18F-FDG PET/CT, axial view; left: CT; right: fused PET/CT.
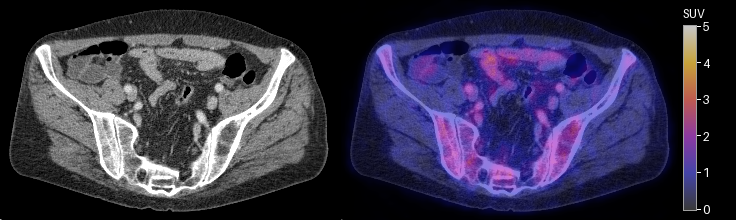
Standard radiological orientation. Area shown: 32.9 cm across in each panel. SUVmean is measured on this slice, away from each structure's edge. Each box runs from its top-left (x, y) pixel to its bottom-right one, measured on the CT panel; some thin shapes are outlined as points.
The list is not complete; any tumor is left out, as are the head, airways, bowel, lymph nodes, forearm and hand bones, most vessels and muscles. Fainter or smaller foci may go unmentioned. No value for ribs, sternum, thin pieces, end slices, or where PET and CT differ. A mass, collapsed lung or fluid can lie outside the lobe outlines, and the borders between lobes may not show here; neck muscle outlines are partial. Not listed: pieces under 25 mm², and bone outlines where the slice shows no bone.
Pelvic level.
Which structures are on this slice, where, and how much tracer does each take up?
Anatomy and uptake:
- Left iliac artery: (214, 84) to (222, 91)
- Right iliac artery: (123, 84) to (132, 91)
- Left iliac vein: (206, 96) to (216, 109)
- Right iliac vein: (126, 89) to (136, 100)
- Left gluteus maximus: outline (296, 135) (304, 136) (306, 141) (298, 159) (235, 185) (220, 185) (246, 161) (261, 157); SUVmean 0.6
- Right gluteus maximus: (48, 133) to (105, 182); SUVmean 0.6
- Left gluteus medius: outline (297, 73) (306, 76) (309, 84) (309, 99) (301, 123) (270, 145) (243, 152) (253, 133) (288, 102); SUVmean 0.7
- Right gluteus medius: (31, 73) to (95, 148); SUVmean 0.7
- Left gluteus minimus: outline (291, 67) (293, 74) (286, 99) (273, 114) (251, 128) (250, 121) (273, 102) (283, 75); SUVmean 0.8
- Left iliopsoas: outline (274, 61) (275, 66) (270, 70) (273, 79) (266, 92) (244, 111) (223, 114) (217, 95) (222, 90) (258, 83); SUVmean 0.9
- Right iliopsoas: (57, 70) to (122, 111); SUVmean 0.8
- Left ilium: outline (282, 49) (295, 56) (282, 73) (272, 101) (245, 123) (229, 162) (218, 177) (209, 182) (208, 164) (214, 128) (230, 116) (249, 109) (267, 92) (279, 66); SUVmean 1.8
- Right ilium: outline (43, 44) (50, 47) (50, 62) (59, 82) (89, 107) (97, 112) (112, 113) (115, 118) (113, 129) (121, 164) (118, 177) (105, 171) (100, 162) (94, 125) (88, 112) (43, 72) (36, 54); SUVmean 1.8
- Sacrum: outline (120, 118) (138, 130) (133, 151) (154, 165) (176, 170) (179, 183) (190, 180) (192, 165) (200, 157) (210, 134) (205, 169) (207, 182) (194, 188) (179, 189) (170, 196) (130, 183) (120, 171) (122, 163) (115, 123); SUVmean 1.7